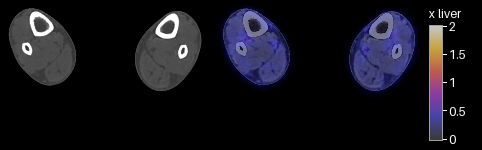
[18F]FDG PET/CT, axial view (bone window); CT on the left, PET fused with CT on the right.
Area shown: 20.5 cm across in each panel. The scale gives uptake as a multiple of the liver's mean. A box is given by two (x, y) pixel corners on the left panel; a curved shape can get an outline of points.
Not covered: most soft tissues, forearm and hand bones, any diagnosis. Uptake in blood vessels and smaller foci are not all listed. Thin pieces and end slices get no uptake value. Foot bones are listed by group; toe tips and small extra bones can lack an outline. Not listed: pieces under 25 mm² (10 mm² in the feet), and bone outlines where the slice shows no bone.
The slice passes through the lower legs.
[{"structure": "left fibula", "location": "(178, 44)-(188, 58)"}, {"structure": "right fibula", "location": "(22, 41)-(31, 55)"}, {"structure": "left tibia", "location": "(155, 12)-(180, 40)", "uptake": "mean uptake 0.1 times the liver's"}, {"structure": "right tibia", "location": "(29, 10)-(53, 37)", "uptake": "mean uptake 0.1 times the liver's"}]